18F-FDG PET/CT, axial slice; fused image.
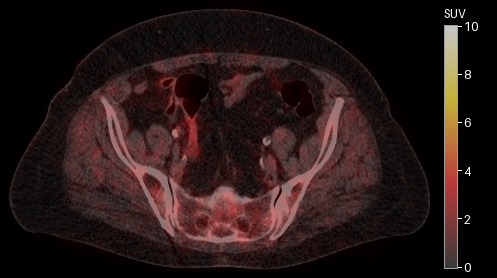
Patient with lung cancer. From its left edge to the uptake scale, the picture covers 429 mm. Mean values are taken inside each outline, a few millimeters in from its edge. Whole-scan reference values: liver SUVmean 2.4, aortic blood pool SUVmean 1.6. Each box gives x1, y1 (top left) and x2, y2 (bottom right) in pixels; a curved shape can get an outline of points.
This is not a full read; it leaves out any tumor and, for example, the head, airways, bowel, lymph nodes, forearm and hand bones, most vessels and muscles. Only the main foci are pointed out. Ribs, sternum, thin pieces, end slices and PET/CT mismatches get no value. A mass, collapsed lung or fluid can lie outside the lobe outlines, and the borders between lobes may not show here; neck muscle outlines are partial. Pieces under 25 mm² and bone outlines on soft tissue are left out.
Pelvic level.
Left iliac artery: x1=262 y1=136 x2=270 y2=144. Right iliac artery: x1=171 y1=128 x2=181 y2=137. The left iliac vein is at x1=265 y1=156 x2=275 y2=171. The right iliac vein is at x1=171 y1=144 x2=178 y2=157. Left deep back muscles at x1=235 y1=244 x2=246 y2=249. Right deep back muscles: x1=191 y1=241 x2=215 y2=249. Left gluteus maximus, outline 359,193 369,196 369,204 363,211 310,232 292,244 282,244 308,219, SUVmean 0.6. Right gluteus maximus, outline 70,188 103,193 124,202 161,227 166,240 160,243 151,241 117,224 85,214 70,200, SUVmean 0.6. The left gluteus medius is at outline 355,118 363,119 371,133 378,162 374,180 328,195 309,211 301,212 302,201 312,185 344,155, SUVmean 0.9. The right gluteus medius is at outline 81,113 89,115 93,141 104,160 140,188 146,206 134,203 110,187 79,183 67,174 64,161 70,128 73,119, SUVmean 1.0. The left gluteus minimus is at outline 342,110 349,110 354,116 351,131 340,158 326,171 319,172 335,147, SUVmean 1.0. The right gluteus minimus is at outline 96,108 103,112 107,138 127,171 116,166 102,151 94,132 93,112, SUVmean 0.9. Left iliopsoas, x1=271 y1=104 x2=332 y2=174, SUVmean 0.9. Right iliopsoas, x1=118 y1=110 x2=170 y2=166, SUVmean 1.0. Left ilium, outline 337,98 344,102 337,117 333,151 308,183 287,228 272,240 275,203 282,186 305,172 317,159, SUVmean 1.6. Right ilium, outline 102,97 115,112 129,153 139,163 158,170 167,180 172,197 172,234 160,225 136,175 117,156, SUVmean 1.5. The sacrum is at x1=169 y1=181 x2=278 y2=245, SUVmean 1.7.